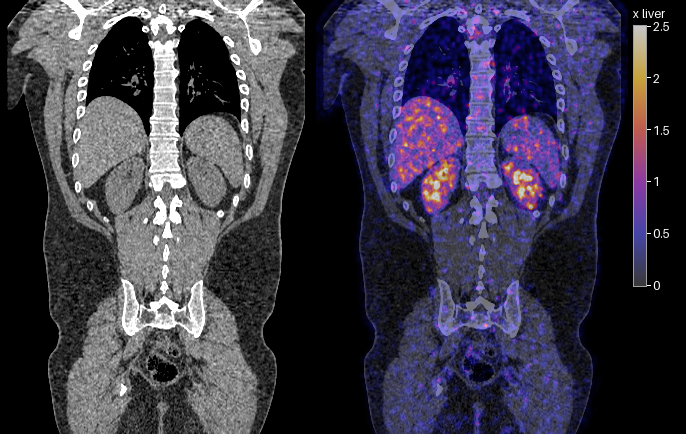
18F-FDG PET/CT, coronal view; CT on the left, PET fused with CT on the right.
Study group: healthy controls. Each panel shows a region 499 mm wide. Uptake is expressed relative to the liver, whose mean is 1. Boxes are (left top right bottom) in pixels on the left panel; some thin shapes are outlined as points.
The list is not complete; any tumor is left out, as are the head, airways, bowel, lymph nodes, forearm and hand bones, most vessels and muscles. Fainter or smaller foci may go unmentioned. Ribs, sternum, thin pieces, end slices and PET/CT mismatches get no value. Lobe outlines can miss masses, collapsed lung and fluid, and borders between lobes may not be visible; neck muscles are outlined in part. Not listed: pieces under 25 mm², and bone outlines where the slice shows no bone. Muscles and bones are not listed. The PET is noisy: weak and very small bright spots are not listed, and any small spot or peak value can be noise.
The plane lies in the back part of the trunk.
Right adrenal gland at (140 150 144 156). Left kidney (186 158 225 207): mean uptake 1.6 times the liver's. The right kidney is at (105 158 143 215), mean uptake 1.6 times the liver's. The liver is at (77 98 144 188), mean uptake on this slice 1.0 times the whole liver's mean. Left lower lobe (179 51 239 135): mean uptake 0.4 times the liver's. Right lower lobe, (86 56 153 134), mean uptake 0.4 times the liver's. Left upper lobe (179 21 235 83): mean uptake 0.3 times the liver's. Right upper lobe, (90 18 150 77), mean uptake 0.3 times the liver's. Spleen, (184 117 242 187), mean uptake 0.7 times the liver's.
Increased uptake in or close to the left kidney lies at (197 170 215 184), (202 188 207 197) and (210 186 217 194); brightest of these: peak over 2.5 x liver, where the scale ends. On PET there is increased uptake at (107 179 123 200), (108 179 111 182) and (119 163 131 179), in or next to the right kidney (brightest of these: peak over 2.5 x liver, where the scale ends).